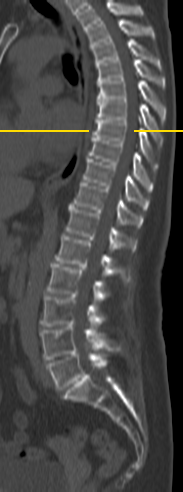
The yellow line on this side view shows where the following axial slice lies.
The line crosses the T8 vertebral body.
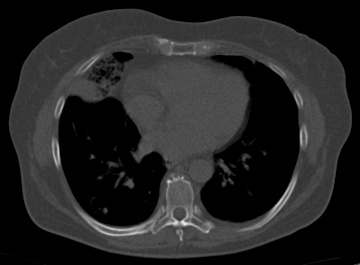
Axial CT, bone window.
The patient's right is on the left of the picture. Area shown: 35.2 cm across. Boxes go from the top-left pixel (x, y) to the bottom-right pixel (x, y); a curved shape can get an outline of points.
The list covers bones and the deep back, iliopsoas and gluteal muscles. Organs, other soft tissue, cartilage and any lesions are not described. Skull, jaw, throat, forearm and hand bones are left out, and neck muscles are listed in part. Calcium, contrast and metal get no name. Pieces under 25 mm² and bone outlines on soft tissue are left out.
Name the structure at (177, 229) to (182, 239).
Part of T7.
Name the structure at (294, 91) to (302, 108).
Left 6th rib.
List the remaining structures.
Left 7th rib: (300, 126) to (307, 150)
Right deep back muscles: (143, 229) to (176, 245)
Left 5th rib: (269, 64) to (285, 77)
T8 vertebra: (152, 177) to (208, 233)
Left deep back muscles: (184, 229) to (220, 243)
Right 8th rib: outline (162, 206) (163, 215) (148, 231) (123, 236) (101, 233) (78, 211) (109, 228) (127, 229) (146, 223)
Right 6th rib: (55, 97) to (63, 119)
Right 5th rib: (75, 55) to (99, 76)
Left 8th rib: outline (295, 175) (296, 180) (287, 200) (273, 217) (260, 227) (237, 230) (247, 228) (262, 220) (285, 194) and (194, 206) to (215, 228)
Right 7th rib: (52, 138) to (60, 168)
Sternum: (166, 42) to (198, 54)